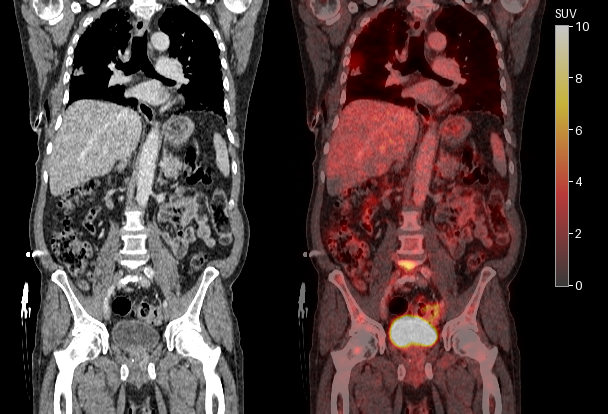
18F-FDG PET/CT, coronal slice; CT on the left, PET fused with CT on the right.
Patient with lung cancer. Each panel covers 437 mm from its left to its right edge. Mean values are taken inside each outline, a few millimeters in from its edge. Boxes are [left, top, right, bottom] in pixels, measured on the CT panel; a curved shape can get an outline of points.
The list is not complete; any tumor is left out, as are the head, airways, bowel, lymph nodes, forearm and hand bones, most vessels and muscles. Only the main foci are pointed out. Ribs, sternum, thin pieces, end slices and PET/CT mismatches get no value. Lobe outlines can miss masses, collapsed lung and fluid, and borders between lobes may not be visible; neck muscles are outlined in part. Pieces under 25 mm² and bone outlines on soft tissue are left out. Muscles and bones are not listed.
The plane lies in the middle of the trunk.
[{"structure": "left adrenal", "location": "[157, 170, 165, 184]"}, {"structure": "right adrenal", "location": "[114, 163, 125, 171]"}, {"structure": "bladder", "location": "[112, 320, 158, 349]", "uptake": "peak above the display maximum of SUV 10"}, {"structure": "liver", "location": "[48, 99, 127, 196] and [132, 124, 140, 149]", "uptake": "mean SUV 2.7"}, {"structure": "lower lobe of the left lung", "location": "[183, 92, 223, 111]", "uptake": "mean SUV 0.9"}, {"structure": "lower lobe of the right lung", "location": "[68, 86, 137, 106]", "uptake": "mean SUV 1.0"}, {"structure": "middle lobe of the right lung", "location": "[70, 77, 108, 93]", "uptake": "mean SUV 1.0"}, {"structure": "upper lobe of the left lung", "location": "[159, 6, 222, 96]", "uptake": "mean SUV 0.8"}, {"structure": "upper lobe of the right lung", "location": "[71, 9, 130, 78]", "uptake": "mean SUV 1.0"}, {"structure": "pancreas", "location": "[163, 155, 181, 177]", "uptake": "mean SUV 1.8"}, {"structure": "spleen", "location": "[213, 133, 228, 175]", "uptake": "mean SUV 1.9"}, {"structure": "stomach with its contents", "location": "[164, 116, 194, 145]", "uptake": "mean SUV 2.2"}, {"structure": "left atrium", "location": "[132, 82, 162, 102]", "uptake": "mean SUV 2.5"}, {"structure": "aorta", "location": "[136, 127, 158, 205] and [151, 32, 168, 50]", "uptake": "mean SUV 2.6"}, {"structure": "left iliac artery", "location": "[144, 266, 153, 278] and [163, 300, 167, 306]"}, {"structure": "right iliac artery", "location": "[103, 285, 113, 312]"}, {"structure": "left iliac vein", "location": "[133, 270, 149, 286] and [165, 307, 167, 317]"}, {"structure": "right iliac vein", "location": "[113, 268, 123, 284] and [104, 311, 109, 319]"}, {"structure": "IVC", "location": "[118, 111, 139, 162]", "uptake": "mean SUV 3.0"}, {"structure": "portal or splenic vein", "location": "[159, 161, 165, 166]"}, {"structure": "pulmonary artery", "location": "[156, 60, 179, 78] and [114, 77, 129, 83]", "uptake": "mean SUV 2.7"}]
On PET there is increased uptake at [111, 303, 162, 347], in or next to the bladder (peak above the display maximum of SUV 10).
Focal uptake at the edge of the spine, at [121, 260, 137, 271]: SUV up to 6.7 here. Uptake next to a vertebra can come from degenerative change or muscle, though infection, inflammation or a tumor can look alike.
Further areas of uptake in the abdomen or pelvis: [156, 303, 162, 308]; SUV up to 5.8 here.